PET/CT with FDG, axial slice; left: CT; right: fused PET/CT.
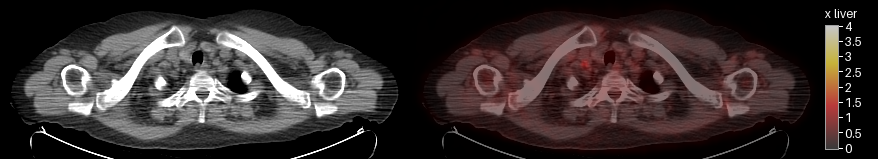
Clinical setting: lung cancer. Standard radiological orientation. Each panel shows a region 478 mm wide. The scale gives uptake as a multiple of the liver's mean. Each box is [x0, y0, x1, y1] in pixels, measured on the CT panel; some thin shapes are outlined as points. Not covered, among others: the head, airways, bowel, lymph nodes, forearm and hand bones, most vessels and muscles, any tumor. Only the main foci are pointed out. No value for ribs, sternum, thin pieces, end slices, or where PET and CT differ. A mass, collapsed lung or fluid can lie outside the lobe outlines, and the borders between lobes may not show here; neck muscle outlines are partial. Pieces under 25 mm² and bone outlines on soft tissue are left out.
The slice passes through the thoracic inlet.
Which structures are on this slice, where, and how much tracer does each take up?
[{"structure": "left upper lobe", "location": "[231, 75, 243, 92]"}, {"structure": "left thyroid lobe", "location": "[198, 42, 215, 57]"}, {"structure": "right thyroid lobe", "location": "[179, 45, 197, 62]"}, {"structure": "left deep back muscles", "location": "[207, 102, 229, 122]", "uptake": "mean uptake 0.3 times the liver's"}, {"structure": "right deep back muscles", "location": "[176, 103, 197, 120]", "uptake": "mean uptake 0.4 times the liver's"}, {"structure": "left clavicle", "location": "outline 226,35 237,37 251,46 284,83 306,92 310,104 304,106 281,92 250,56 222,42"}, {"structure": "right clavicle", "location": "outline 173,28 180,31 183,42 166,46 151,55 119,99 109,102 104,108 98,107 96,95 120,81 145,48", "uptake": "mean uptake 0.3 times the liver's"}, {"structure": "left humerus", "location": "[314, 68, 345, 100]", "uptake": "mean uptake 0.3 times the liver's"}, {"structure": "right humerus", "location": "[61, 65, 88, 97]", "uptake": "mean uptake 0.5 times the liver's"}, {"structure": "left scapula", "location": "[313, 98, 335, 114]"}, {"structure": "right scapula", "location": "[70, 97, 94, 113]"}, {"structure": "vertebrae (parts of two levels)", "location": "[191, 71, 206, 80] and outline 192,80 212,82 229,101 225,102 215,97 207,99 210,91 200,87 194,91 199,100 192,98 178,107 177,102 188,91 and [198, 100, 209, 121]"}, {"structure": "right ribs", "location": "[156, 77, 165, 89] and [160, 87, 185, 106]"}, {"structure": "left ribs", "location": "[241, 72, 250, 83] and [215, 80, 231, 92] and [235, 90, 259, 101]"}]